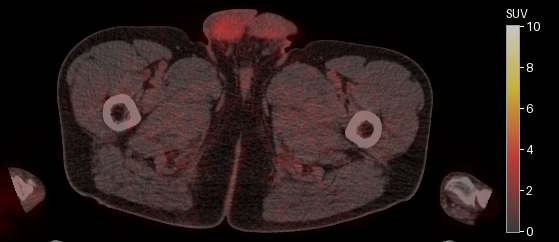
FDG PET/CT, axial view; fused image.
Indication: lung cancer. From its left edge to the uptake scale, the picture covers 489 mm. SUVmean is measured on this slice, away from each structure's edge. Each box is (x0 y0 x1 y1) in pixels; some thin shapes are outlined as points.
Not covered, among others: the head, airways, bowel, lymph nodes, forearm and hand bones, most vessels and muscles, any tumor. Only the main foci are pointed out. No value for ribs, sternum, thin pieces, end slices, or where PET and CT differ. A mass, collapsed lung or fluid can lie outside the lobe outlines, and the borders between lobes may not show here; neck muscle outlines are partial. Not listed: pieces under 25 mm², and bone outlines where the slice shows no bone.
Upper thighs.
| Structure | Location | Uptake |
|---|---|---|
| left gluteus maximus | (269 160 383 217) | SUVmean about 0.5 |
| right gluteus maximus | (95 147 188 207) | SUVmean about 0.5 |
| left femur | (345 110 381 147) | SUVmean about 0.8 |
| right femur | (103 94 140 131) | SUVmean about 0.7 |